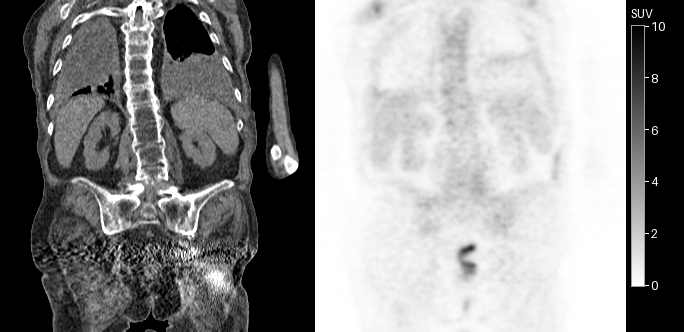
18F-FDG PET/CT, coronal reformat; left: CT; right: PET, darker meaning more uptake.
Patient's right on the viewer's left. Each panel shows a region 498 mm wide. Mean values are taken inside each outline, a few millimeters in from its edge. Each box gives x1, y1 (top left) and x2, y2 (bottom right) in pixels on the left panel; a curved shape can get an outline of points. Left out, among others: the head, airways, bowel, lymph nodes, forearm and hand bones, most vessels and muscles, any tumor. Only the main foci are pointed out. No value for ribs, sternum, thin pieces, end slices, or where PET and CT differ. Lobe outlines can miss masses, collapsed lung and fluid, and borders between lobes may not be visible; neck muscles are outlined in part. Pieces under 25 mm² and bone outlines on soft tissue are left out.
The plane lies in the back part of the trunk.
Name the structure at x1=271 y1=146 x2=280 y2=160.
Left humerus.
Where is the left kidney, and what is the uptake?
At x1=180 y1=129 x2=215 y2=168; SUVmean 1.3, below the liver.
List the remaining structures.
Right lower lobe: x1=83 y1=86 x2=88 y2=91
Right gluteus medius: x1=61 y1=186 x2=97 y2=226; SUVmean 0.7
Sacrum: x1=138 y1=193 x2=190 y2=230 and x1=110 y1=193 x2=140 y2=230; SUVmean 1.7
Left gluteus maximus: x1=181 y1=278 x2=213 y2=325 and x1=225 y1=240 x2=233 y2=247; SUVmean 0.7
Right deep back muscles: x1=123 y1=0 x2=128 y2=1
Vertebrae (parts of 12 levels): x1=127 y1=0 x2=159 y2=7 and x1=127 y1=8 x2=149 y2=29 and x1=126 y1=28 x2=152 y2=46 and x1=126 y1=43 x2=151 y2=55 and x1=124 y1=56 x2=151 y2=72 and x1=124 y1=71 x2=152 y2=87 and x1=126 y1=86 x2=158 y2=108 and x1=129 y1=103 x2=162 y2=127 and x1=131 y1=128 x2=164 y2=147 and x1=132 y1=144 x2=166 y2=164 and x1=136 y1=165 x2=167 y2=183 and x1=122 y1=184 x2=170 y2=192; SUVmean 2.0
Right psoas: x1=116 y1=129 x2=130 y2=173; SUVmean 1.3
Left lower lobe: x1=163 y1=6 x2=212 y2=57; SUVmean 0.5, well below the liver
Liver: x1=53 y1=96 x2=104 y2=166; SUVmean 1.8
Left psoas: x1=165 y1=126 x2=181 y2=179; SUVmean 1.1
Left gluteus medius: x1=200 y1=189 x2=242 y2=239; SUVmean 0.8
Left ribs: x1=188 y1=0 x2=197 y2=3 and x1=155 y1=6 x2=162 y2=18 and x1=201 y1=13 x2=210 y2=23 and x1=211 y1=34 x2=219 y2=44 and x1=223 y1=56 x2=231 y2=72 and x1=235 y1=90 x2=240 y2=100 and x1=237 y1=122 x2=242 y2=130
Right scapula: x1=60 y1=0 x2=74 y2=18
Right ilium: outline 76,176 86,178 98,188 108,191 111,213 118,221 117,232 103,232 98,201 89,188 70,181; SUVmean 1.7
Right gluteus maximus: x1=51 y1=221 x2=128 y2=329; SUVmean 0.7
Right ribs: x1=104 y1=8 x2=118 y2=16 and x1=71 y1=15 x2=86 y2=27 and x1=121 y1=23 x2=124 y2=29 and x1=62 y1=36 x2=69 y2=48 and x1=52 y1=60 x2=60 y2=76 and x1=47 y1=96 x2=51 y2=110 and x1=48 y1=124 x2=50 y2=134
Right kidney: x1=84 y1=111 x2=119 y2=170; SUVmean 1.8, similar to the liver
Spleen: x1=170 y1=96 x2=238 y2=153; SUVmean 1.7, similar to the liver
Left ilium: outline 223,180 231,180 234,185 216,192 205,201 199,210 196,228 192,235 179,232 179,223 187,217 191,205 188,195 199,193 215,184 219,184; SUVmean 1.9
Focal uptake in the chest, right of the midline, next to the right scapula, at x1=57 y1=2 x2=64 y2=12: peak SUV 4.4 in this picture.
There is increased uptake at x1=143 y1=244 x2=159 y2=273 (peak SUV 8.5 in this picture).